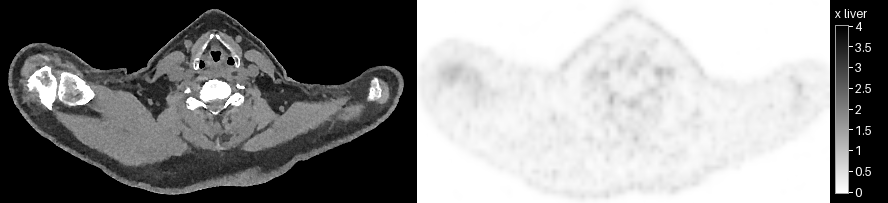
PET/CT with FDG, axial view; CT on the left, PET in inverted gray scale on the right.
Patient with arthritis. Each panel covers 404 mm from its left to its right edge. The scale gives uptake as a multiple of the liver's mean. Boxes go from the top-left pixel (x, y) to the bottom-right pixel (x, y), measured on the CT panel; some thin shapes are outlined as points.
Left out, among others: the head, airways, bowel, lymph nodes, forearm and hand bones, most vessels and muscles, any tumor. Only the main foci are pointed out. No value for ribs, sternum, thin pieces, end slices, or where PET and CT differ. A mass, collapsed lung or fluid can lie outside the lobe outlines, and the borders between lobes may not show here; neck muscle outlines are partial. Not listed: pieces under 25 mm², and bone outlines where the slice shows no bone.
Level of the middle cervical spine.
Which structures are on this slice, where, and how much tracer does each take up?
Anatomy and uptake:
Left deep back muscles (part): (226, 114) to (245, 133)
Right deep back muscles (part): (194, 126) to (202, 134)
Left clavicle: (365, 80) to (381, 102)
Right clavicle: (58, 73) to (97, 102); mean uptake 0.4 times the liver's
Right scapula: (23, 66) to (57, 116); mean uptake 0.5 times the liver's
Cervical vertebrae (parts of two levels): (201, 79) to (228, 99) and (221, 88) to (229, 99) and (201, 93) to (209, 99) and outline (235, 94) (240, 94) (243, 101) (240, 104) (229, 105) (217, 118) (203, 108) (187, 104) (189, 97) (203, 103) (213, 113) (217, 113)